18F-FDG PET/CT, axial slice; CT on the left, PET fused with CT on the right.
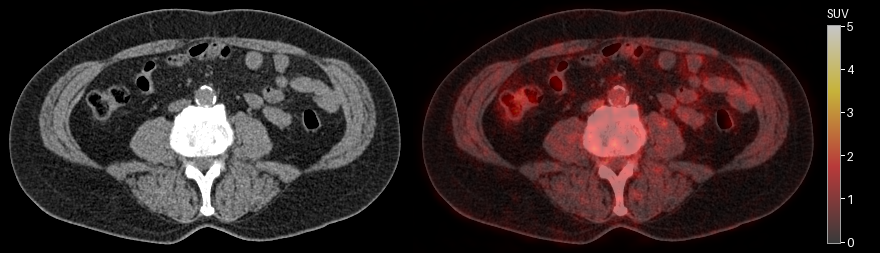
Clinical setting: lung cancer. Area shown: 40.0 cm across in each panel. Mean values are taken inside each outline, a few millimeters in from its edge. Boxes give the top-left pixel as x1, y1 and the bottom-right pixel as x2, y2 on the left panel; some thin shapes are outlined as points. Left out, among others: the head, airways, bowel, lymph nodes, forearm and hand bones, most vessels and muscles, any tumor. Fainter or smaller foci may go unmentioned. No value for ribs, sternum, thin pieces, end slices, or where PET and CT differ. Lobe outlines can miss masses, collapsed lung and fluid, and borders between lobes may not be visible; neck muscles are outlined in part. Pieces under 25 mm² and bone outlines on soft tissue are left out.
Abdomen.
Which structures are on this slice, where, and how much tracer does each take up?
Aorta, x1=194 y1=85 x2=215 y2=104, SUVmean 1.5. The inferior vena cava is at x1=171 y1=101 x2=187 y2=109. Left deep back muscles, x1=214 y1=170 x2=273 y2=218, SUVmean 0.7. The right deep back muscles are at x1=134 y1=175 x2=198 y2=218, SUVmean 0.6. Left psoas x1=234 y1=113 x2=269 y2=157: SUVmean 1.0. Right psoas x1=134 y1=118 x2=169 y2=161: SUVmean 0.9. Vertebrae (parts of two levels) x1=170 y1=104 x2=232 y2=155 and x1=219 y1=162 x2=224 y2=169 and outline 213,165 218,167 218,175 212,179 209,187 209,204 213,211 205,215 201,211 204,204 201,187 192,177 187,177 185,170 193,167 204,176: SUVmean 1.4.